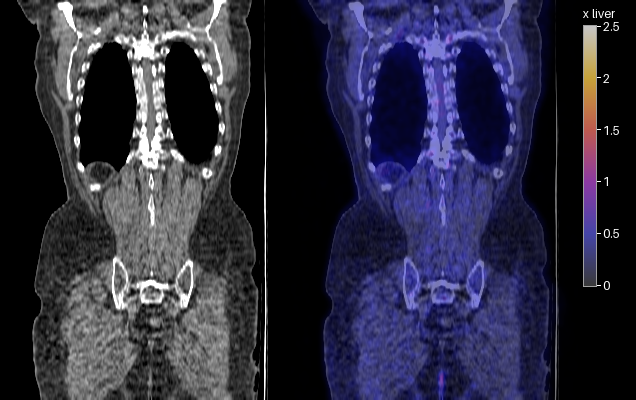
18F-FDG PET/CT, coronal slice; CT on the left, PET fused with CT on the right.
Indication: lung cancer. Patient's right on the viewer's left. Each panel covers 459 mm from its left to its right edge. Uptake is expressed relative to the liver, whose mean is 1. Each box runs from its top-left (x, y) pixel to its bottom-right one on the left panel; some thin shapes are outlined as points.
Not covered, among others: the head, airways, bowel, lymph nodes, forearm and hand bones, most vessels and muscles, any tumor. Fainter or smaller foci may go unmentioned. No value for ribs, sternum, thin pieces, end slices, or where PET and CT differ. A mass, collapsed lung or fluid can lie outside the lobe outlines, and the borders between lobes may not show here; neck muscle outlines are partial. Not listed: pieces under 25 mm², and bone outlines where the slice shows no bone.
The plane lies in the back part of the trunk.
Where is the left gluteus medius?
At (198, 269) to (202, 271).
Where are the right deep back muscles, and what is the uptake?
At (106, 169) to (148, 280) and (122, 12) to (141, 40); mean uptake 0.4 times the liver's.
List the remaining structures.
Left scapula: outline (213, 0) (224, 0) (208, 31) (208, 36) (216, 44) (222, 72) (221, 83) (218, 83) (217, 80) (220, 69) (215, 47) (210, 43) (206, 31) (204, 30) (202, 33) (201, 30) (190, 30) (190, 28) (205, 28) (209, 24) (214, 11)
Vertebrae (parts of 14 levels): (143, 6) to (146, 15) and (143, 19) to (146, 30) and (141, 31) to (148, 40) and (127, 34) to (163, 52) and (134, 50) to (159, 58) and (152, 66) to (156, 77) and (138, 69) to (142, 80) and (152, 81) to (159, 96) and (138, 84) to (145, 99) and (153, 97) to (161, 108) and (141, 100) to (147, 111) and (141, 112) to (146, 124) and (156, 112) to (161, 121) and (140, 125) to (145, 146) and (153, 125) to (164, 143) and (135, 144) to (167, 168) and (138, 166) to (142, 174) and (161, 166) to (164, 171) and (149, 175) to (153, 186) and (148, 194) to (153, 211) and (150, 212) to (153, 224)
Right ilium: (111, 256) to (127, 305); mean uptake 0.5 times the liver's
Left ilium: (176, 259) to (192, 305); mean uptake 0.5 times the liver's
Left gluteus maximus: (168, 275) to (228, 399); mean uptake 0.3 times the liver's
Right scapula: outline (59, 3) (69, 3) (71, 6) (71, 18) (77, 31) (82, 31) (83, 34) (90, 34) (91, 31) (96, 31) (97, 28) (100, 31) (100, 33) (94, 33) (93, 36) (81, 36) (75, 52) (72, 53) (69, 69) (71, 99) (68, 99) (67, 75) (70, 56) (78, 37) (68, 24)
Left ribs: (166, 31) to (194, 40) and (160, 47) to (167, 55) and (195, 50) to (203, 58) and (157, 62) to (164, 71) and (203, 62) to (211, 74) and (159, 78) to (163, 86) and (210, 84) to (216, 93) and (161, 94) to (164, 102) and (215, 103) to (220, 111) and (162, 109) to (167, 118) and (220, 122) to (224, 133) and (166, 128) to (172, 136) and (215, 147) to (220, 155) and (171, 150) to (181, 161) and (203, 169) to (211, 177)
Right gluteus medius: (97, 259) to (110, 280)
Right lower lobe: (79, 53) to (134, 168); mean uptake 0.2 times the liver's
Sacrum: (121, 281) to (181, 308); mean uptake 0.3 times the liver's
Left lower lobe: (165, 44) to (216, 158); mean uptake 0.2 times the liver's
Left deep back muscles: (154, 162) to (197, 280) and (148, 9) to (166, 36); mean uptake 0.4 times the liver's
Right upper lobe: (95, 44) to (121, 58)
Right ribs: (116, 34) to (125, 43) and (88, 44) to (99, 52) and (127, 50) to (132, 58) and (82, 62) to (88, 71) and (132, 66) to (136, 74) and (78, 81) to (83, 90) and (135, 81) to (137, 90) and (77, 97) to (81, 105) and (75, 112) to (79, 124) and (136, 112) to (140, 118) and (133, 128) to (138, 136) and (74, 137) to (78, 146) and (127, 150) to (133, 161) and (78, 162) to (82, 171) and (91, 184) to (99, 190)
Right gluteus maximus: (61, 272) to (133, 399); mean uptake 0.3 times the liver's